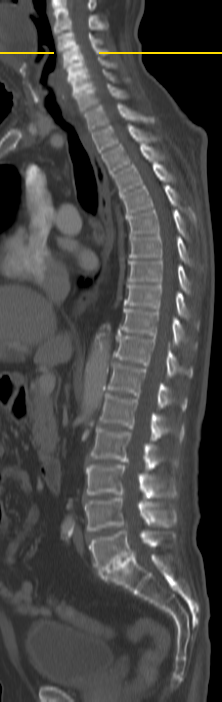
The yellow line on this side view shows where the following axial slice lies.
The slice is at C4.
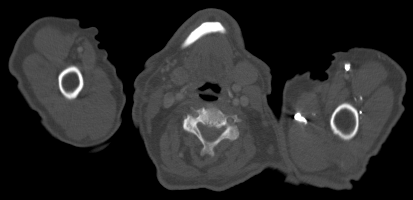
CT, axial slice, bone window.
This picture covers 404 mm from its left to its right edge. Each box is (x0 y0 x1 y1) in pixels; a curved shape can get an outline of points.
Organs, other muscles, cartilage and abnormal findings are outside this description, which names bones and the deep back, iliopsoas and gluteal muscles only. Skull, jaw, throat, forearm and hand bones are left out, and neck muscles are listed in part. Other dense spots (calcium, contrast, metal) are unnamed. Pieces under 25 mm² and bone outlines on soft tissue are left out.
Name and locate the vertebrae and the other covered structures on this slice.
Anatomy:
C4 vertebra: (182 108 240 155)
Left humerus: (330 102 359 141)
Right humerus: (58 65 83 100)